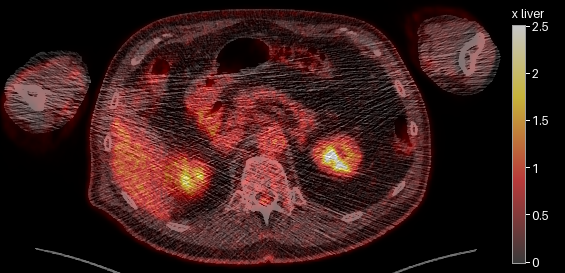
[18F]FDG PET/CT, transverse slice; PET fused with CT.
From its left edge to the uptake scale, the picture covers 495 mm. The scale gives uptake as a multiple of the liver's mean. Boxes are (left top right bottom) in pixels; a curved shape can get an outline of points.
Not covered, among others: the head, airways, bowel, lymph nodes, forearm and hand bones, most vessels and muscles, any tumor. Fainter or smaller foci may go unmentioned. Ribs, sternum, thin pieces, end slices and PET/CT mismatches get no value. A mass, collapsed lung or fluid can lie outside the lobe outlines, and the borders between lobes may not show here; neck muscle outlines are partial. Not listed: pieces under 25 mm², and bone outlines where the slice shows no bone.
The slice passes through the abdomen.
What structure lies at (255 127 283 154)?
Aorta, mean uptake 0.8 times the liver's.
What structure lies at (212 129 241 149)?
Inferior vena cava, mean uptake 0.8 times the liver's.
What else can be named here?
Left adrenal gland: (290 131 306 149)
Vertebra: (239 156 293 222); mean uptake 0.6 times the liver's
Right kidney: (176 164 203 188); mean uptake 1.5 times the liver's
Right humerus: (13 83 46 111); mean uptake 0.3 times the liver's
Left humerus: (458 32 484 75); mean uptake 0.2 times the liver's
Left kidney: (310 137 358 177); mean uptake 1.5 times the liver's
Liver: (112 97 177 217) and (202 38 211 45); here 0.9 times the whole liver's mean
Gallbladder: (124 89 146 111); mean uptake 0.5 times the liver's
Portal and splenic vein: (224 114 241 126) and (275 111 287 120)
Stomach: (184 35 272 102); mean uptake 0.2 times the liver's
Right adrenal gland: (210 147 226 156)
Right deep back muscles: (194 215 261 244); mean uptake 0.2 times the liver's
Left deep back muscles: (272 211 338 243); mean uptake 0.3 times the liver's
Left ribs: (395 80 404 95) and (411 122 416 134) and (393 181 404 195) and (292 189 305 203) and (342 211 361 220)
Right ribs: (111 93 118 107) and (104 136 111 150) and (122 191 136 207) and (225 191 241 209) and (167 223 188 230)
Pancreas: outline 258,88 281,92 295,106 317,115 317,128 302,130 292,116 292,106 274,100 256,102 244,113 238,113 235,98 239,92; mean uptake 0.7 times the liver's
Increased uptake in or close to the left kidney lies at (324 149 346 169); peak above 2.5 times the liver's mean, the top of the scale.